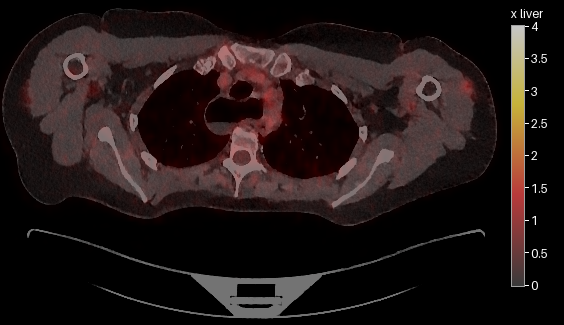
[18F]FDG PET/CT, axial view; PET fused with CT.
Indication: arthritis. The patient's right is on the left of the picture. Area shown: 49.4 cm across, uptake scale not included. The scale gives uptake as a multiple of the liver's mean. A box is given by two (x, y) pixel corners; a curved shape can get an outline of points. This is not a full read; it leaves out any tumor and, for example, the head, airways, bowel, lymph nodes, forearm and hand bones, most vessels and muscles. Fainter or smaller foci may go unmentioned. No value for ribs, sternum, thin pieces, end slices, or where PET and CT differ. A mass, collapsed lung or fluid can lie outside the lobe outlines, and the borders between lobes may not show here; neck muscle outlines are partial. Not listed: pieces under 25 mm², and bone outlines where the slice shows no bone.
The slice passes through the chest.
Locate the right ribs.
At (194, 55)-(216, 74) and (155, 65)-(176, 85) and (129, 112)-(136, 130) and (140, 151)-(157, 168).
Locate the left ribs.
At (293, 68)-(309, 85) and (331, 85)-(347, 100) and (360, 126)-(367, 139) and (338, 157)-(356, 177).
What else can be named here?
Left clavicle: (272, 53)-(292, 75); mean uptake 0.4 times the liver's
Vertebra: (230, 127)-(257, 158) and outline (222, 160) (229, 160) (239, 168) (252, 163) (258, 166) (240, 180) (237, 196) (233, 195) (235, 180) (222, 165); mean uptake 0.5 times the liver's
Right clavicle: (221, 50)-(234, 66)
Left scapula: outline (384, 150) (390, 151) (392, 158) (379, 165) (366, 184) (354, 195) (340, 204) (333, 205) (336, 200) (354, 191) (367, 179) (376, 159)
Aorta: (265, 105)-(281, 132)
Left upper lobe: (262, 80)-(360, 175); mean uptake 0.2 times the liver's
Left deep back muscles: (243, 172)-(274, 194); mean uptake 0.4 times the liver's
Sternum: (230, 44)-(276, 66)
Right deep back muscles: (203, 169)-(233, 191); mean uptake 0.4 times the liver's
Right scapula: outline (103, 128) (108, 128) (111, 133) (123, 169) (139, 186) (145, 201) (124, 178) (113, 151) (108, 145) (101, 144) (98, 139) (98, 134)
Right upper lobe: (136, 70)-(228, 169); mean uptake 0.2 times the liver's
Right humerus: (63, 53)-(88, 78); mean uptake 0.3 times the liver's
Left lower lobe: (261, 142)-(323, 179); mean uptake 0.2 times the liver's
Left humerus: (418, 76)-(441, 101); mean uptake 0.2 times the liver's